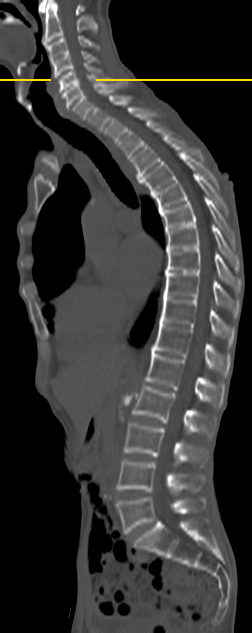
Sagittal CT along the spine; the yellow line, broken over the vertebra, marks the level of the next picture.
Level: C5.
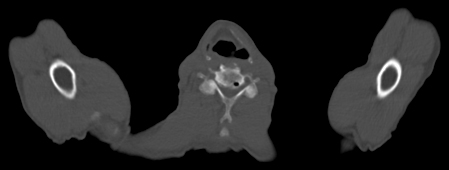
CT, axial slice, bone window.
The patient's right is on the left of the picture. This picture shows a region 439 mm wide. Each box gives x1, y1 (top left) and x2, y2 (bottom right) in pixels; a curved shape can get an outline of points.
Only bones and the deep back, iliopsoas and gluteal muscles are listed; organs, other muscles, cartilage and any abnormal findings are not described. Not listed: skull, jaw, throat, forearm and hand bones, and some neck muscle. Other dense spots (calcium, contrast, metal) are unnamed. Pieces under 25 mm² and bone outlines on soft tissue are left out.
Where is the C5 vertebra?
At x1=208 y1=65 x2=258 y2=87 and x1=198 y1=73 x2=206 y2=80 and x1=245 y1=94 x2=254 y2=97 and x1=199 y1=87 x2=206 y2=92.
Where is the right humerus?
At x1=48 y1=59 x2=76 y2=100.
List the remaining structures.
Part of C7: x1=221 y1=128 x2=227 y2=135
Right deep back muscles (part): x1=196 y1=113 x2=214 y2=129
Left humerus: x1=375 y1=57 x2=401 y2=99
Part of C6: outline 205,79 212,79 225,98 232,98 252,82 257,92 241,93 229,108 231,120 224,118 221,121 225,104 217,89 214,93 208,93 201,86
Right scapula: x1=91 y1=112 x2=99 y2=120